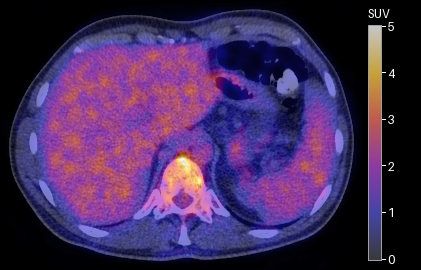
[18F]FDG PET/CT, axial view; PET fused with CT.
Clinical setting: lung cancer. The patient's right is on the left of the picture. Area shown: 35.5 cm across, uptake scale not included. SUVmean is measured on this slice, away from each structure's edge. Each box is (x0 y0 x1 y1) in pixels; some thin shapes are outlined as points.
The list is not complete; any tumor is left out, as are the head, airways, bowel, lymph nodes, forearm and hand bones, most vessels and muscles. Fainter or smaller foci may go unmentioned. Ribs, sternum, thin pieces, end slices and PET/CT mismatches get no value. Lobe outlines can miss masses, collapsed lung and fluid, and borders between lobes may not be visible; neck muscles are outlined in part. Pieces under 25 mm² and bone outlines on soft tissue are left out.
The slice passes through the abdomen.
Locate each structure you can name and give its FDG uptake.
Anatomy and uptake:
Liver: (37 43 217 225); SUVmean about 2.2
Spleen: (232 81 333 223); SUVmean about 2.0, similar to the liver
Stomach: (211 72 274 163); SUVmean about 1.3, below the liver
Aorta: (192 139 213 163); SUVmean about 2.0, similar to the liver
Inferior vena cava: (157 136 163 142)
Portal and splenic vein: (140 110 146 115)
Left deep back muscles: (191 220 246 246); SUVmean about 0.8
Right deep back muscles: (118 220 177 245); SUVmean about 0.8
Vertebrae (parts of two levels): (154 158 211 222) and (180 226 188 243); SUVmean about 3.1
Right ribs: (37 83 48 105) and (30 132 36 151) and (40 179 53 203) and (134 190 159 219) and (78 226 105 235)
Left ribs: (324 72 334 94) and (335 130 342 151) and (312 184 331 212) and (206 190 230 216) and (251 230 277 237)